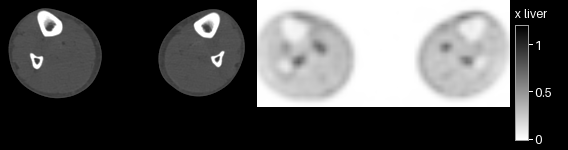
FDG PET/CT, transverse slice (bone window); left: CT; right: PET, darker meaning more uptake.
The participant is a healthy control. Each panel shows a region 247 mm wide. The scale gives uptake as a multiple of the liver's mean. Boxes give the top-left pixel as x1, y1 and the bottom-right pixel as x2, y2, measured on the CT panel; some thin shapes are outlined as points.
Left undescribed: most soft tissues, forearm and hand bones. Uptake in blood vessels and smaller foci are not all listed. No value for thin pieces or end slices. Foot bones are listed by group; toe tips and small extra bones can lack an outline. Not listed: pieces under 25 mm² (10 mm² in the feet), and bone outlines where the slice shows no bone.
Lower legs.
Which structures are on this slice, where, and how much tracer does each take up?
Left fibula: x1=210 y1=50 x2=224 y2=67. The right fibula is at x1=29 y1=53 x2=43 y2=69. Left tibia, x1=193 y1=12 x2=220 y2=38, mean uptake 0.2 times the liver's. Right tibia x1=36 y1=10 x2=63 y2=37: mean uptake 0.3 times the liver's.